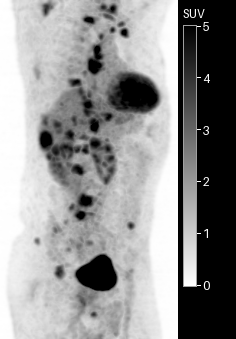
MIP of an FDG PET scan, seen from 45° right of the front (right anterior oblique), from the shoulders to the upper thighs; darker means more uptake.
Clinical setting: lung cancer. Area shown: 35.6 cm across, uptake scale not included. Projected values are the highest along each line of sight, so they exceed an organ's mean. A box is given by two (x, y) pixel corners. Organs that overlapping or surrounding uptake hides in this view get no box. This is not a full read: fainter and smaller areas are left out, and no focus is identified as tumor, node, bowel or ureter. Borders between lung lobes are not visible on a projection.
| Structure | Location | Uptake |
|---|---|---|
| heart | (81, 64)-(161, 117) | peak above SUV 5, the top of the scale |
| left kidney | (84, 134)-(119, 188) | peak above SUV 5, the top of the scale |
| right kidney | (46, 138)-(80, 189) | peak SUV 4.8 in this picture |
An area of increased uptake lies in the chest, near the midline, covering (86, 43)-(104, 72); peak above SUV 5, the top of the scale. There is a focus of increased uptake over the spine (peak above SUV 5, the top of the scale), at (77, 194)-(92, 207). Focal uptake over the spine, at (74, 211)-(86, 221): peak above SUV 5, the top of the scale. Focal uptake over the spine, at (82, 16)-(96, 24): peak above SUV 5, the top of the scale. Focal uptake over the sternum, at (120, 28)-(128, 38): peak above SUV 5, the top of the scale. Focal uptake in the lower neck, left of the midline, at (99, 4)-(117, 14): peak above SUV 5, the top of the scale. At the edge of a vertebra, degenerative change or muscle can take up FDG; infection, inflammation or a tumor can look the same.
There is also increased uptake at (74, 254)-(118, 291), (38, 130)-(53, 149), (89, 119)-(99, 132), (82, 100)-(93, 109), (103, 113)-(113, 120) and (51, 146)-(60, 155) on this projection (brightest of these: peak above SUV 5, the top of the scale).